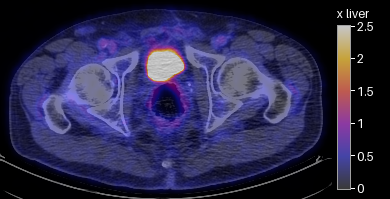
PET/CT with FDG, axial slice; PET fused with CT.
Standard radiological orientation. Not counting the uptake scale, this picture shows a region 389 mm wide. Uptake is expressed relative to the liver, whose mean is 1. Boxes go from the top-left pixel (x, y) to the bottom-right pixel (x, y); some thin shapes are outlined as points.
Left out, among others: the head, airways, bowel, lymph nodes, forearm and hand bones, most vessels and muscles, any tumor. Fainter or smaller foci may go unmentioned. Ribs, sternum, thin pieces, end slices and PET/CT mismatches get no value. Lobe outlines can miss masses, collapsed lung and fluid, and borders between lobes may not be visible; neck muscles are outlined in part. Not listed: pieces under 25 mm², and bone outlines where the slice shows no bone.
The slice passes through the pelvis.
The bladder is at (143, 44) to (183, 80), peak above the display maximum of 2.5 x liver. Left femoral artery at (218, 36) to (227, 45). Right femoral artery at (97, 39) to (106, 47). The left femoral vein is at (210, 38) to (218, 47). The right femoral vein is at (107, 42) to (115, 51). Left gluteus maximus, (184, 118) to (301, 174), about 0.2 x liver. Right gluteus maximus (36, 128) to (150, 176): about 0.2 x liver. Right gluteus medius, (24, 93) to (43, 119), about 0.4 x liver. Left iliopsoas muscle, (231, 36) to (257, 55), about 0.2 x liver. Right iliopsoas muscle, (65, 42) to (96, 58), about 0.3 x liver. Left pelvic bone around the acetabulum outline (185, 46) (224, 57) (213, 72) (213, 87) (217, 91) (222, 90) (238, 97) (242, 104) (210, 131) (205, 129) (210, 105) (206, 74) (188, 59): about 0.3 x liver. Right pelvic bone around the acetabulum outline (134, 51) (138, 53) (137, 62) (123, 79) (122, 114) (128, 130) (125, 135) (91, 114) (88, 109) (117, 90) (116, 76) (102, 63) (106, 59): about 0.4 x liver. Coccyx or lowest sacrum at (162, 161) to (170, 166). Left femur (217, 57) to (290, 122): about 0.1 x liver. Right femur, (43, 64) to (113, 133), about 0.2 x liver.